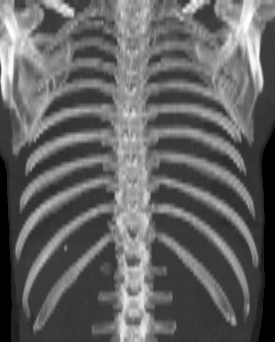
CT, coronal projection of the back half of the rib cage (maximum intensity).
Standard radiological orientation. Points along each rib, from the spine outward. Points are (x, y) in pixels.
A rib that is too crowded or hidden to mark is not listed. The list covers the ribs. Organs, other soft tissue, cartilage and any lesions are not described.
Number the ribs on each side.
Right rib 1: (104, 5)
Left rib 1: (163, 5) (183, 11)
Right rib 2: (104, 14) (62, 28)
Left rib 2: (162, 14) (203, 29)
Right rib 3: (104, 28) (83, 26)
Left rib 3: (162, 30) (183, 28)
Right rib 4: (104, 45) (83, 43)
Left rib 4: (162, 46) (183, 45)
Right rib 5: (103, 66) (82, 62)
Left rib 5: (162, 65) (182, 64)
Right rib 6: (102, 85) (81, 84) (60, 93)
Left rib 6: (160, 85) (181, 85) (201, 89)
Right rib 7: (100, 110) (80, 110) (59, 116)
Left rib 7: (159, 108) (180, 108) (200, 110)
Right rib 8: (101, 135) (80, 137) (60, 143)
Left rib 8: (159, 131) (180, 131) (201, 136)
Right rib 9: (102, 160) (82, 162) (61, 171)
Left rib 9: (161, 156) (182, 158) (203, 166)
Right rib 10: (103, 181) (82, 188) (62, 198)
Left rib 10: (162, 180) (182, 187) (203, 197)
Right rib 11: (103, 208) (82, 219) (62, 233)
Left rib 11: (162, 208) (182, 214) (203, 228)
Right rib 12: (103, 241) (84, 260) (63, 282)
Left rib 12: (162, 236) (183, 255) (205, 277)